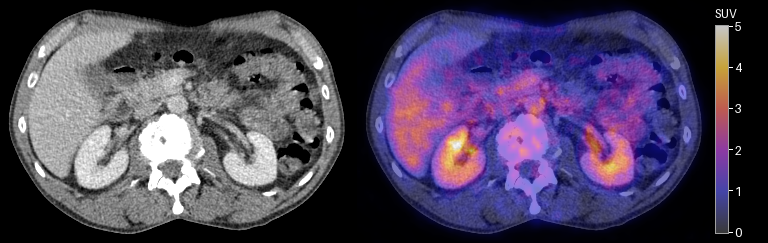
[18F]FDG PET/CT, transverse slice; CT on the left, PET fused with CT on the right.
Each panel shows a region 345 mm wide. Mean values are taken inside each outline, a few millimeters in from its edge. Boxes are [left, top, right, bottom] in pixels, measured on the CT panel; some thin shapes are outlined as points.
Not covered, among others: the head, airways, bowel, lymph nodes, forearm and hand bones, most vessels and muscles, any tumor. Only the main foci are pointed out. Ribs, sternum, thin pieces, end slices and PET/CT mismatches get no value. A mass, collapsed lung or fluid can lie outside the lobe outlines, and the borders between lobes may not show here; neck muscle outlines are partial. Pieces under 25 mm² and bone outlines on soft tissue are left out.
The slice passes through the abdomen.
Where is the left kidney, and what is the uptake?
At [224, 132, 275, 185]; SUVmean 2.7.
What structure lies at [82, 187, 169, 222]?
Right deep back muscles, SUVmean 0.7.
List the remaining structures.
Liver: [28, 30, 131, 177]; SUVmean 2.1
Left ribs: [322, 86, 328, 97] and [327, 127, 332, 140] and [299, 172, 312, 185] and [264, 192, 275, 194]
Right psoas: [130, 140, 143, 173]; SUVmean 0.8
Aorta: [167, 95, 188, 113]; SUVmean 2.4
Right kidney: [75, 124, 128, 188]; SUVmean 3.0
Right ribs: [28, 74, 37, 86] and [19, 117, 24, 131] and [35, 163, 43, 176]
Gallbladder: [81, 64, 108, 93]; SUVmean 1.5
Left psoas: [204, 138, 218, 169]; SUVmean 0.7
Vertebrae (parts of two levels): [142, 118, 198, 188] and outline 184,175 188,178 189,185 178,192 181,211 175,213 173,211 175,195 158,184 161,178 166,178 175,184; SUVmean 2.1
Inferior vena cava: [135, 101, 158, 119]; SUVmean 1.8
Pancreas: [130, 69, 189, 102]; SUVmean 2.0
Left deep back muscles: [184, 180, 263, 217]; SUVmean 0.6
Increased uptake in or close to the left kidney lies at [251, 165, 257, 168]; peak SUV 4.2 in this picture. Increased uptake in or close to the right kidney lies at [92, 135, 106, 151]; peak above SUV 5, the top of the scale.